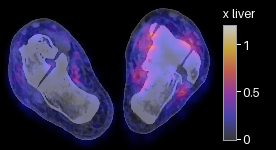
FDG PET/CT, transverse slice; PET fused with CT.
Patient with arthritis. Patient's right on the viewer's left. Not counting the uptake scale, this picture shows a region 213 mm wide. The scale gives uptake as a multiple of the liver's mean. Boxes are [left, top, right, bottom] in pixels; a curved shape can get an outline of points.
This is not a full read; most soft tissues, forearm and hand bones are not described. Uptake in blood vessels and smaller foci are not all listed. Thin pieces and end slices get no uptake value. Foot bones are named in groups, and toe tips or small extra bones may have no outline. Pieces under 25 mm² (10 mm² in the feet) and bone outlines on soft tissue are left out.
The slice passes through the ankles or feet.
| Structure | Location | Uptake |
|---|---|---|
| left fibula | [182, 50, 201, 81] | mean uptake 0.2 times the liver's |
| left tibia | [149, 24, 158, 34] | - |
| left tarsal bones | [131, 24, 191, 123] | mean uptake 0.2 times the liver's |
| right tarsal bones | [19, 33, 98, 123] | mean uptake 0.1 times the liver's |